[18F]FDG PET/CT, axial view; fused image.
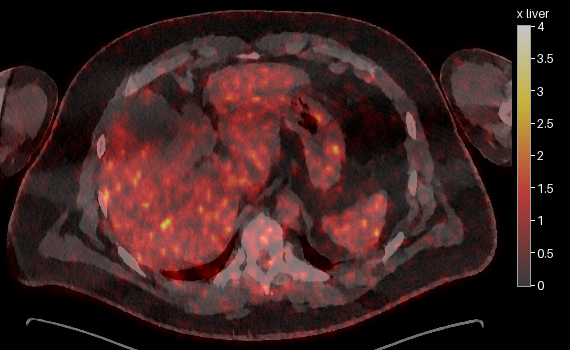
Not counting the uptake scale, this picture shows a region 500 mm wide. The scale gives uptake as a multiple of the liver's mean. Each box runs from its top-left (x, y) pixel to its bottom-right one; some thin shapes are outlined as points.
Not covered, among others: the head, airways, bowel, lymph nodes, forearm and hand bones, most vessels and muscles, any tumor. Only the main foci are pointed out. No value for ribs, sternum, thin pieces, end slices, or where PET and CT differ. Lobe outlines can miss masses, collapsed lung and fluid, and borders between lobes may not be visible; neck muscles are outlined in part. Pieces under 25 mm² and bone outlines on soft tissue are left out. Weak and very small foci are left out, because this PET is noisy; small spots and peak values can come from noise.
Lower chest and upper abdomen.
The gallbladder is at (161, 122) to (177, 138). The liver is at (103, 63) to (307, 266) and (186, 78) to (191, 88), mean uptake on this slice 0.9 times the whole liver's mean. The lower lobe of the left lung is at outline (301, 238) (304, 238) (316, 255) (326, 259) (331, 266) (327, 269) (316, 266) (305, 255). The lower lobe of the right lung is at outline (230, 244) (228, 258) (211, 277) (195, 280) (167, 277) (167, 271) (191, 270) (217, 261). The spleen is at (324, 195) to (387, 254), about 1.0 x liver. Stomach with its contents (272, 87) to (344, 187): about 0.8 x liver; within 1 cm of its outline or inside it: up to 2.8 x liver. Aorta (276, 193) to (298, 221): about 0.7 x liver. IVC: (235, 182) to (248, 195). Portal or splenic vein at (193, 153) to (229, 175). Left paraspinal muscles (272, 276) to (339, 304): about 0.5 x liver. The right paraspinal muscles are at (191, 277) to (262, 310), about 0.4 x liver. The left humerus is at (499, 99) to (511, 123). The vertebrae (parts of two levels) are at (242, 216) to (297, 281) and (258, 273) to (271, 295), about 0.8 x liver. Right ribs: (124, 76) to (136, 95) and (97, 136) to (103, 156) and (98, 193) to (106, 216) and (118, 247) to (145, 276) and outline (240, 250) (244, 259) (232, 276) (223, 282) (211, 283) (215, 276) (236, 258). The left ribs are at (406, 113) to (414, 139) and (409, 171) to (416, 196) and (381, 233) to (402, 259) and outline (287, 250) (298, 262) (310, 265) (331, 278) (304, 278) (285, 261).